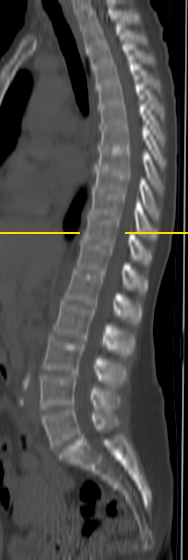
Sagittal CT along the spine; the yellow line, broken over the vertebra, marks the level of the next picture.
Level: T11.
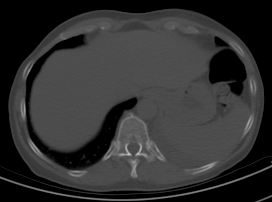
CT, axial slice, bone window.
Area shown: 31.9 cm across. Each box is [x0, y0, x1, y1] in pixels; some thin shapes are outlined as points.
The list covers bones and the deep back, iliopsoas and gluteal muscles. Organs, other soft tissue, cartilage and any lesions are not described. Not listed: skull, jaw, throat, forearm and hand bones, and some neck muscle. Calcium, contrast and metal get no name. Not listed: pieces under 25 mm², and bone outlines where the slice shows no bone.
The part of T10 is at [129, 159, 137, 177]. The T11 vertebra is at [113, 114, 155, 160]. Left 7th rib: [231, 42, 243, 55]. Left 8th rib at [250, 78, 255, 93]. Left 9th rib at [242, 115, 253, 136]. Left 10th rib: [186, 162, 217, 173]. Left 11th rib at [151, 143, 165, 161]. The right 7th rib is at [23, 61, 33, 78]. Right 8th rib at [21, 99, 25, 120]. The right 9th rib is at [28, 139, 46, 160]. The right 10th rib is at [68, 171, 86, 176]. Right 11th rib at [103, 141, 116, 159]. The left deep back muscles are at [138, 162, 179, 182]. Right deep back muscles at [90, 160, 129, 182].